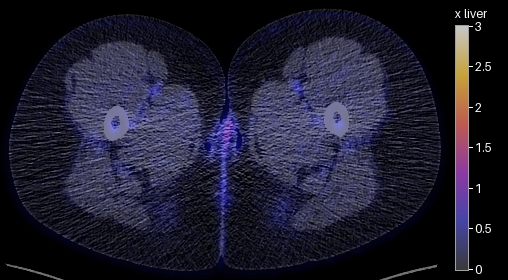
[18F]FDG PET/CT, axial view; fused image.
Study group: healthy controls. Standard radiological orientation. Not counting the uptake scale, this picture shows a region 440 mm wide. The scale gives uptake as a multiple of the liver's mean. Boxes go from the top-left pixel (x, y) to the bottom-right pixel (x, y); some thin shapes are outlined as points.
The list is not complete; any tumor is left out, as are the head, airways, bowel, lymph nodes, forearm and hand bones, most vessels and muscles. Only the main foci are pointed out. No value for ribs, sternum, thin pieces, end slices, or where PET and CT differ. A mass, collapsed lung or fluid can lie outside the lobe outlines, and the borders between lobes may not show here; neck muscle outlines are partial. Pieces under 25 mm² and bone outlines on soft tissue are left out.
Level of the upper thighs, below the pelvic bones.
| Structure | Location | Uptake |
|---|---|---|
| left gluteus maximus | (298, 149) to (371, 227) | about 0.2 x liver |
| right gluteus maximus | (73, 152) to (146, 224) | about 0.2 x liver |
| left femur | (324, 101) to (348, 136) | about 0.3 x liver |
| right femur | (103, 105) to (128, 140) | about 0.3 x liver |